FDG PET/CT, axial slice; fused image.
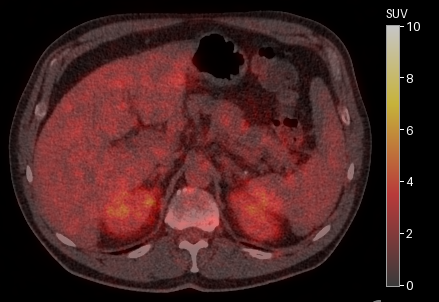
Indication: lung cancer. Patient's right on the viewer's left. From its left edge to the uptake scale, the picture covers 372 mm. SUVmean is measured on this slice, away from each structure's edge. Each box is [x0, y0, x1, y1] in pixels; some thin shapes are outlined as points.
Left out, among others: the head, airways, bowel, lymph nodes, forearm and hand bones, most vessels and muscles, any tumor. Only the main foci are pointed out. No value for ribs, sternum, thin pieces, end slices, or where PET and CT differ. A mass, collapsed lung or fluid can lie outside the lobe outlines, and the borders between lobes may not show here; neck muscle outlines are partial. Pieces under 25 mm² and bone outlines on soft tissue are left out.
Abdominal level.
[{"structure": "left adrenal gland", "location": "[218, 155, 240, 181]"}, {"structure": "right adrenal gland", "location": "[149, 167, 169, 180]"}, {"structure": "left kidney", "location": "[232, 195, 273, 237]", "uptake": "SUVmean about 3.4"}, {"structure": "right kidney", "location": "[103, 190, 152, 232]", "uptake": "SUVmean about 3.6"}, {"structure": "liver", "location": "[33, 41, 197, 245]", "uptake": "SUVmean about 2.2"}, {"structure": "pancreas", "location": "outline 197,93 231,102 242,113 246,126 263,127 288,150 291,163 275,166 266,155 247,157 242,148 221,137 208,114 187,114 187,98", "uptake": "SUVmean about 1.6"}, {"structure": "spleen", "location": "[247, 78, 345, 235]", "uptake": "SUVmean about 1.9"}, {"structure": "stomach", "location": "[189, 32, 246, 85]", "uptake": "SUVmean about 0.2"}, {"structure": "aorta", "location": "[184, 159, 212, 186]", "uptake": "SUVmean about 2.0"}, {"structure": "inferior vena cava", "location": "[158, 150, 179, 166]"}, {"structure": "portal and splenic vein", "location": "[132, 130, 159, 143] and [229, 144, 246, 157] and [210, 127, 216, 132]"}, {"structure": "left deep back muscles", "location": "[200, 244, 268, 277]", "uptake": "SUVmean about 0.7"}, {"structure": "right deep back muscles", "location": "[110, 246, 188, 277]", "uptake": "SUVmean about 0.7"}, {"structure": "vertebra", "location": "[166, 204, 219, 231] and [180, 241, 206, 271]"}, {"structure": "right ribs", "location": "[35, 106, 45, 117] and [27, 166, 31, 180] and [56, 233, 74, 245] and [127, 246, 149, 257]"}, {"structure": "left ribs", "location": "[341, 109, 348, 123] and [347, 162, 353, 178] and [315, 226, 329, 238] and [244, 249, 271, 257]"}]
On PET there is increased uptake at [246, 192, 267, 214], in or next to the left kidney (peak SUV 4.6 in this picture). Increased uptake in or close to the right kidney lies at [107, 198, 129, 217] and [143, 195, 155, 206]; brightest of these: peak SUV 5.1 in this picture.